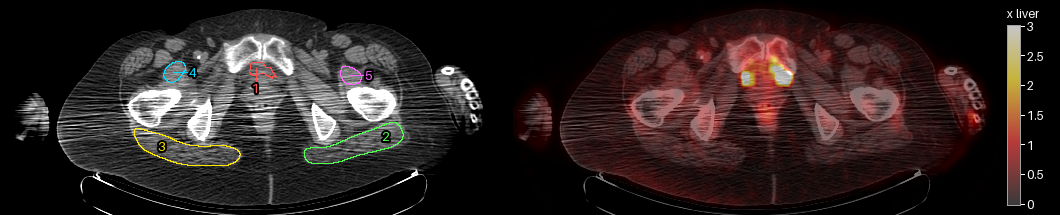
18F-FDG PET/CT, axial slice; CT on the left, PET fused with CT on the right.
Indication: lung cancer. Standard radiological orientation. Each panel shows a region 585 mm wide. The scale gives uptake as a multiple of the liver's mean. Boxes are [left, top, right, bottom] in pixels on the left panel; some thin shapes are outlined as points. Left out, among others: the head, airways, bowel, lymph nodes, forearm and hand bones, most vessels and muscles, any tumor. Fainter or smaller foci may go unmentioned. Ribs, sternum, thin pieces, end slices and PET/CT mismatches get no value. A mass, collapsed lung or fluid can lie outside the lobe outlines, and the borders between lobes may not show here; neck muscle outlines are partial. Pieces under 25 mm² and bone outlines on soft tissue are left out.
The slice passes through the pelvis.
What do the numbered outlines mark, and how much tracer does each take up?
1: urinary bladder, peak above 3 times the liver's mean, the top of the scale
2: left gluteus maximus, mean uptake 0.2 times the liver's
3: right gluteus maximus, mean uptake 0.3 times the liver's
4: right iliopsoas, mean uptake 0.4 times the liver's
5: left iliopsoas, mean uptake 0.3 times the liver's
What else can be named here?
Left femoral artery: [321, 51, 325, 55]
Right femoral artery: [193, 50, 200, 58]
Right femoral vein: [201, 53, 206, 59]
Left pubic bone: [263, 38, 293, 74]; mean uptake 0.9 times the liver's
Left ischium: [311, 104, 335, 141]; mean uptake 0.5 times the liver's
Right pubic bone: [225, 37, 260, 72]; mean uptake 0.8 times the liver's
Right ischium: [188, 100, 210, 140]; mean uptake 0.6 times the liver's
Left femur: [347, 87, 395, 121]; mean uptake 0.3 times the liver's
Right femur: [128, 88, 181, 126]; mean uptake 0.3 times the liver's
On PET there is increased uptake at [238, 71, 249, 85] and [267, 59, 289, 85], in or next to the urinary bladder (brightest of these: peak above 3 times the liver's mean, the top of the scale).